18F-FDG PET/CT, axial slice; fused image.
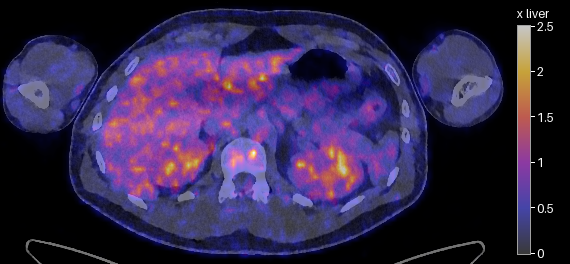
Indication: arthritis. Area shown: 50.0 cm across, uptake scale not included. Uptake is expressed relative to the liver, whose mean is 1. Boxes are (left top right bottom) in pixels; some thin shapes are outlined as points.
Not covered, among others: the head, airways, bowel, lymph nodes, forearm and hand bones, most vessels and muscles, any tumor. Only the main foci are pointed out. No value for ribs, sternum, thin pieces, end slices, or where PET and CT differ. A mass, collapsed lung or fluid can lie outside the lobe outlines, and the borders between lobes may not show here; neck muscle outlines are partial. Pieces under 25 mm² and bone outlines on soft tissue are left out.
The slice passes through the abdomen.
Anatomy and uptake:
Gallbladder: (186 77 203 96)
Left kidney: (290 143 364 196); mean uptake 1.3 times the liver's
Right kidney: (150 140 208 184); mean uptake 1.3 times the liver's
Liver: outline 212,48 217,48 219,62 222,57 261,51 301,50 283,63 280,73 227,78 218,69 208,78 190,76 185,82 186,96 165,79 154,75 136,82 129,95 138,102 152,103 169,111 188,111 200,117 200,122 194,138 178,136 152,152 148,163 148,181 154,189 152,196 143,198 127,190 112,178 103,155 100,129 110,105 146,57 159,51 205,53; mean uptake on this slice 1.0 times the whole liver's mean
Pancreas: (296 119 370 153) and (251 83 309 108); mean uptake 0.7 times the liver's
Spleen: (362 131 397 182); mean uptake 0.7 times the liver's
Stomach: (281 46 357 85); mean uptake 0.2 times the liver's
Aorta: (245 111 272 135); mean uptake 0.6 times the liver's
Inferior vena cava: (204 108 235 133); mean uptake 0.8 times the liver's
Left deep back muscles: (251 195 330 239); mean uptake 0.2 times the liver's
Right deep back muscles: (155 197 237 236); mean uptake 0.2 times the liver's
Left psoas: (271 163 274 171)
Right psoas: (212 164 216 174)
Left humerus: (451 74 492 105); mean uptake 0.2 times the liver's
Right humerus: (18 79 49 107); mean uptake 0.2 times the liver's
Vertebra: (218 139 271 202); mean uptake 0.8 times the liver's
Right ribs: (124 58 137 74) and (106 86 116 100) and (92 114 100 129) and (97 152 103 173) and (177 192 194 200) and (129 195 146 208)
Left ribs: (386 66 399 85) and (401 101 408 116) and (403 129 408 142) and (388 167 397 185) and (292 194 313 205) and (340 197 362 211)
Increased uptake in or close to the left kidney lies at (338 154 346 174); peak over 2.5 x liver, where the scale ends. Increased uptake in or close to the right kidney lies at (167 164 172 172); peak uptake 2.2 times the liver's mean.